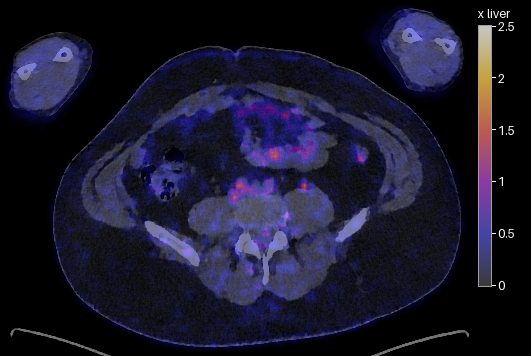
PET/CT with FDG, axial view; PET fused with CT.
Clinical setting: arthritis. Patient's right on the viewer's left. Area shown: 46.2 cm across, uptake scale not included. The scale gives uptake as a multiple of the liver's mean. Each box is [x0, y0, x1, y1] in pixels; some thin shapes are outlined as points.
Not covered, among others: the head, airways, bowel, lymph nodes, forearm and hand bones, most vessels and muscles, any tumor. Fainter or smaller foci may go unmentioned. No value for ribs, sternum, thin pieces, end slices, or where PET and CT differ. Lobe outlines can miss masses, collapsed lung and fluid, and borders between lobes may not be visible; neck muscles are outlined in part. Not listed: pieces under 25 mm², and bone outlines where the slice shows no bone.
Level of the iliac crests.
Outlined structures:
- Left common iliac artery: [263, 179, 273, 190]
- Right common iliac artery: [236, 178, 247, 190]
- Left common iliac vein: [246, 182, 268, 192]
- Right common iliac vein: [228, 190, 242, 201]
- Left deep back muscles: [274, 244, 333, 297]; mean uptake 0.2 times the liver's
- Right deep back muscles: [203, 250, 259, 301]; mean uptake 0.2 times the liver's
- Right gluteus medius: [151, 239, 185, 264]
- Left psoas: [288, 190, 330, 229]; mean uptake 0.2 times the liver's
- Right psoas: [189, 198, 232, 235]; mean uptake 0.2 times the liver's
- Left ilium: outline 366,207 368,212 363,225 342,242 335,242 338,233
- Right ilium: outline 144,220 151,221 190,246 199,258 199,265 192,265 176,249 152,236 144,226; mean uptake 0.3 times the liver's
- Vertebrae (parts of two levels): [275, 232, 286, 245] and [235, 233, 249, 254] and [263, 238, 282, 283] and [244, 241, 260, 257]